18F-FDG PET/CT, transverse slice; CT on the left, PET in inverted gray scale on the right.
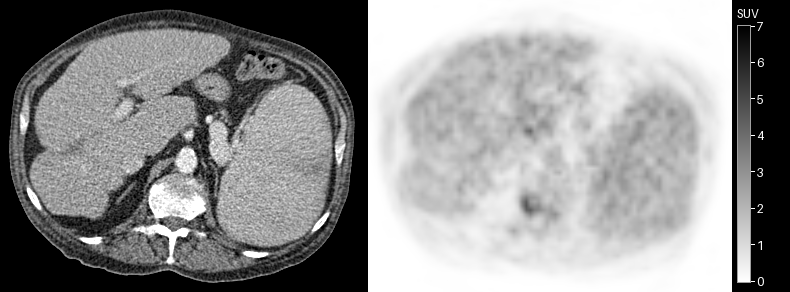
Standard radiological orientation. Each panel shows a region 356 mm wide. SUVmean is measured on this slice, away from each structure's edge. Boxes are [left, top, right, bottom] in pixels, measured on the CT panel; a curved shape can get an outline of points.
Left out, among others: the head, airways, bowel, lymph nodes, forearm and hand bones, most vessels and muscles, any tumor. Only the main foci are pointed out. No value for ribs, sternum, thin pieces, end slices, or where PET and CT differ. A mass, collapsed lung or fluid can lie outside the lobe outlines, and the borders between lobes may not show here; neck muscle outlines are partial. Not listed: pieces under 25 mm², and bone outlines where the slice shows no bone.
The slice passes through the abdomen.
[{"structure": "left adrenal", "location": "[210, 162, 217, 184]"}, {"structure": "right adrenal", "location": "[121, 183, 134, 198]"}, {"structure": "liver", "location": "[30, 29, 231, 218]", "uptake": "mean SUV 1.9"}, {"structure": "pancreas", "location": "[219, 123, 234, 158]"}, {"structure": "spleen", "location": "[218, 85, 331, 245]", "uptake": "mean SUV 2.1"}, {"structure": "stomach with its contents", "location": "[195, 72, 229, 101]", "uptake": "mean SUV 1.9"}, {"structure": "aorta", "location": "[175, 148, 197, 171]", "uptake": "mean SUV 1.9"}, {"structure": "IVC", "location": "[121, 152, 144, 173]", "uptake": "mean SUV 1.4"}, {"structure": "portal or splenic vein", "location": "[208, 123, 227, 164] and [113, 99, 132, 119] and [116, 77, 132, 87]", "uptake": "mean SUV 1.6"}, {"structure": "left paraspinal muscles", "location": "[178, 239, 235, 270]", "uptake": "mean SUV 0.8"}, {"structure": "right paraspinal muscles", "location": "[108, 236, 166, 261]", "uptake": "mean SUV 0.7"}, {"structure": "left psoas muscle", "location": "[207, 213, 211, 221]"}, {"structure": "right psoas muscle", "location": "[141, 205, 144, 215]"}, {"structure": "vertebra", "location": "[148, 185, 203, 219] and outline 153,225 164,226 172,233 178,229 186,229 186,235 179,235 175,239 172,248 174,261 167,262 170,256 170,239 166,235 138,230 141,226 147,228", "uptake": "mean SUV 3.4"}, {"structure": "right ribs", "location": "[21, 116, 27, 130] and [27, 186, 40, 207] and [81, 237, 100, 242]"}, {"structure": "left ribs", "location": "[336, 143, 344, 162] and [313, 213, 329, 230] and [244, 251, 267, 256]"}]